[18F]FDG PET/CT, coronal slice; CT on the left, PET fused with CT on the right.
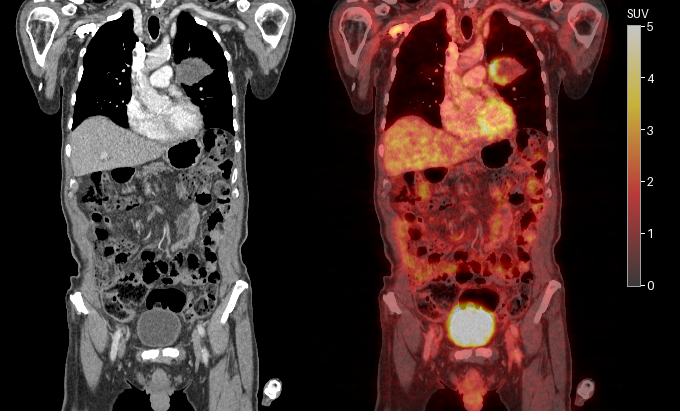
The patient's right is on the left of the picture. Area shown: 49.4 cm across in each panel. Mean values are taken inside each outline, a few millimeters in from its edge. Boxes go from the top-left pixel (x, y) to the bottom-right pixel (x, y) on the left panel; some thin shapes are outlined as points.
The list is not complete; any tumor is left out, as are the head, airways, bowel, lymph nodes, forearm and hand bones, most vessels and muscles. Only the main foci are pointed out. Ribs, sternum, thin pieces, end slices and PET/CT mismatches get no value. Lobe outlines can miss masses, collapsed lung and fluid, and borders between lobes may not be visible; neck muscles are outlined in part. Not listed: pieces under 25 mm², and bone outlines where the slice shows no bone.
The plane lies in the front part of the trunk.
Anatomy and uptake:
- Urinary bladder: (137, 311) to (180, 345); peak above SUV 5, the top of the scale
- Liver: (70, 116) to (170, 175); SUVmean 2.4
- Left lower lobe: (206, 122) to (233, 133)
- Right middle lobe: (72, 86) to (130, 128); SUVmean 0.5
- Left upper lobe: (173, 12) to (231, 126); SUVmean 0.6
- Right upper lobe: (77, 11) to (137, 90); SUVmean 0.5
- Pancreas: (138, 162) to (168, 177)
- Stomach: (164, 139) to (202, 168) and (133, 171) to (139, 176); SUVmean 0.3
- Myocardium: outline (175, 97) (186, 97) (200, 109) (202, 125) (200, 130) (192, 137) (173, 139) (162, 128) (159, 116) (165, 116) (171, 130) (177, 133) (192, 131) (196, 126) (197, 116) (193, 109) (182, 102) (171, 103) (170, 101); SUVmean 2.9
- Right atrium: (124, 94) to (153, 133); SUVmean 2.1
- Left ventricle: (160, 102) to (196, 132); SUVmean 2.8
- Right ventricle: (143, 116) to (170, 141); SUVmean 2.3
- Aorta: (138, 76) to (165, 111) and (145, 45) to (169, 68); SUVmean 2.1
- Left external iliac or femoral artery: (197, 324) to (203, 336)
- Left femoral artery: (201, 347) to (208, 357)
- Right external iliac or femoral artery: (110, 329) to (120, 359)
- Left external iliac or femoral vein: (192, 330) to (201, 357); SUVmean 1.7
- Right external iliac or femoral vein: (119, 337) to (125, 356)
- Portal and splenic vein: (100, 153) to (107, 158)
- Pulmonary artery: (149, 66) to (170, 86); SUVmean 2.1
- Left gluteus minimus: (235, 297) to (243, 309)
- Left iliopsoas: (208, 292) to (231, 353); SUVmean 0.9
- Right iliopsoas: (88, 309) to (107, 349); SUVmean 0.8
- Left ilium: outline (238, 280) (245, 282) (246, 286) (240, 290) (225, 321) (221, 321); SUVmean 1.2
- Left pubic bone near the pubic tubercle: (163, 348) to (178, 356)
- Right ilium: (70, 292) to (87, 313); SUVmean 1.0
- Right pubic bone near the pubic tubercle: (141, 350) to (157, 358)
- Right clavicle: (63, 0) to (82, 3)
- Left humerus: (255, 1) to (287, 47); SUVmean 0.8
- Right humerus: (26, 5) to (58, 66); SUVmean 0.7
- Left scapula: (236, 0) to (248, 10); SUVmean 1.0
- Right scapula: (62, 1) to (75, 15) and (34, 0) to (51, 5); SUVmean 0.9
- Vertebra: (152, 0) to (164, 6)
- Right ribs: (107, 12) to (120, 20) and (91, 29) to (96, 35) and (79, 48) to (85, 55) and (79, 66) to (82, 80) and (72, 94) to (75, 104) and (68, 118) to (72, 128) and (66, 144) to (69, 156) and (70, 179) to (73, 186)
- Left ribs: (194, 17) to (206, 25) and (213, 31) to (219, 41) and (224, 51) to (228, 59) and (227, 71) to (231, 81) and (232, 95) to (234, 105) and (233, 119) to (236, 130) and (235, 141) to (239, 151) and (232, 169) to (236, 182) and (234, 189) to (237, 196)
A focus of increased uptake lies in the chest, left of the midline, next to the left upper lobe, at (176, 59) to (184, 80); peak SUV 4.9 in this picture. Focal uptake in the chest, right of the midline, at (80, 27) to (86, 30): peak SUV 3.5 in this picture. There is a focus of increased uptake in the chest, left of the midline (peak SUV 3.5 in this picture), at (189, 79) to (191, 81).